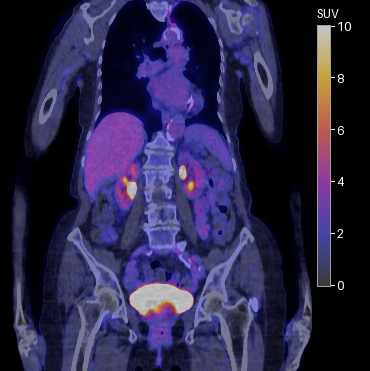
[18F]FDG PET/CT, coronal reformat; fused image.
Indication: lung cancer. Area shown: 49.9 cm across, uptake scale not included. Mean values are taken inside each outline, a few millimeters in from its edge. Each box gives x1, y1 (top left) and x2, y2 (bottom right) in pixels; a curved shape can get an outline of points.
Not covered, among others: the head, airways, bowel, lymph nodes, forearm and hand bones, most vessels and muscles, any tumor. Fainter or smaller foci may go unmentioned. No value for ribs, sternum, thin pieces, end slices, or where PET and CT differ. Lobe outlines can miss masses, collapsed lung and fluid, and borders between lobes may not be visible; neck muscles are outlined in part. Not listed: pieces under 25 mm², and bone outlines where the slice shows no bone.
The plane lies in the middle of the trunk.
The right adrenal gland is at x1=139 y1=149 x2=140 y2=154. The urinary bladder is at x1=155 y1=290 x2=191 y2=308 and x1=131 y1=290 x2=147 y2=307, peak over SUV 10, where the scale ends. Left kidney x1=178 y1=153 x2=204 y2=198: SUVmean about 3.2. The right kidney is at x1=113 y1=164 x2=139 y2=210, SUVmean about 4.1. Liver x1=84 y1=113 x2=144 y2=199: SUVmean about 3.4. The left lower lobe is at outline 209,91 215,93 215,99 217,100 215,113 224,134 218,131 217,127 203,122 185,124 186,120 190,120 202,112 205,104 205,98 202,93 208,93, SUVmean about 0.8. Right lower lobe x1=96 y1=79 x2=161 y2=138: SUVmean about 0.7. Right middle lobe at x1=102 y1=72 x2=142 y2=87. Left upper lobe, x1=171 y1=2 x2=219 y2=92, SUVmean about 0.6. Right upper lobe x1=101 y1=0 x2=165 y2=78: SUVmean about 0.5. Spleen, x1=183 y1=125 x2=231 y2=170, SUVmean about 2.4. The myocardium is at x1=186 y1=93 x2=203 y2=113, SUVmean about 2.3. Left atrium, x1=150 y1=74 x2=187 y2=106, SUVmean about 2.8. The aorta is at x1=167 y1=114 x2=184 y2=138 and x1=166 y1=30 x2=177 y2=41, SUVmean about 2.7. Left iliac artery: x1=192 y1=255 x2=203 y2=273. The left external iliac vein is at x1=192 y1=264 x2=201 y2=279. Left iliac vein: x1=173 y1=248 x2=188 y2=257. The right iliac vein is at x1=132 y1=244 x2=145 y2=256. Inferior vena cava at x1=152 y1=104 x2=157 y2=108. Pulmonary artery x1=140 y1=63 x2=161 y2=75 and x1=169 y1=49 x2=183 y2=62: SUVmean about 2.8. Left gluteus medius, x1=234 y1=241 x2=261 y2=294, SUVmean about 0.9. Right gluteus medius, x1=58 y1=244 x2=82 y2=298, SUVmean about 0.8. Left gluteus minimus, x1=225 y1=266 x2=235 y2=296, SUVmean about 0.9. Right gluteus minimus, x1=79 y1=255 x2=93 y2=296, SUVmean about 1.0. Left psoas, outline 175,169 189,209 195,240 191,240 186,235 183,218 180,214 174,182, SUVmean about 0.8. The left iliacus is at x1=204 y1=237 x2=238 y2=268, SUVmean about 0.9. Right psoas x1=121 y1=179 x2=141 y2=250: SUVmean about 0.8. Right iliopsoas, outline 84,241 87,241 94,250 109,251 114,255 119,262 117,270 112,272 107,266 99,263 91,256 85,247, SUVmean about 0.9. Left ilium and acetabulum outline 243,227 251,234 252,240 251,242 247,240 238,251 224,278 223,286 226,292 226,300 209,300 206,304 206,308 210,313 209,319 199,321 195,326 194,318 197,304 207,276 213,267 218,266 231,256 238,245: SUVmean about 1.1. Left ischium at x1=185 y1=331 x2=193 y2=344. The right ilium and acetabulum are at outline 75,227 79,230 82,243 88,252 97,262 110,269 114,274 123,299 126,323 121,317 112,315 116,308 116,302 109,294 99,294 97,296 94,293 96,278 79,248 72,240 67,238, SUVmean about 1.1. Right ischium at x1=129 y1=331 x2=135 y2=342. Left femur, x1=204 y1=295 x2=252 y2=370, SUVmean about 0.6. Right femur, x1=71 y1=294 x2=118 y2=370, SUVmean about 0.7. Left humerus, x1=254 y1=53 x2=271 y2=97 and x1=241 y1=12 x2=251 y2=25, SUVmean about 0.5. Right humerus x1=39 y1=88 x2=55 y2=124: SUVmean about 0.6. Left scapula x1=219 y1=4 x2=242 y2=34 and x1=244 y1=0 x2=256 y2=8: SUVmean about 0.8. The right scapula is at outline 113,2 109,10 101,17 95,19 92,25 92,41 85,43 85,39 90,36 90,28 82,15 82,5 88,4 86,13 90,18 93,18 105,11. Vertebrae (parts of 8 levels) x1=152 y1=2 x2=167 y2=4 and x1=149 y1=5 x2=167 y2=20 and x1=147 y1=134 x2=171 y2=148 and x1=144 y1=151 x2=172 y2=170 and x1=143 y1=171 x2=170 y2=187 and x1=164 y1=188 x2=170 y2=198 and x1=144 y1=190 x2=156 y2=206 and x1=144 y1=206 x2=177 y2=226 and x1=144 y1=227 x2=178 y2=247: SUVmean about 1.7. Right ribs at x1=146 y1=4 x2=148 y2=8 and x1=109 y1=16 x2=114 y2=25 and x1=102 y1=40 x2=104 y2=48 and x1=99 y1=56 x2=101 y2=64 and x1=97 y1=70 x2=100 y2=76 and x1=98 y1=83 x2=101 y2=89 and x1=97 y1=97 x2=100 y2=103 and x1=95 y1=113 x2=98 y2=120 and x1=87 y1=132 x2=89 y2=140 and x1=81 y1=156 x2=83 y2=166. Left ribs at x1=169 y1=5 x2=170 y2=10 and x1=208 y1=19 x2=215 y2=29 and x1=218 y1=40 x2=221 y2=46 and x1=220 y1=53 x2=223 y2=62 and x1=220 y1=65 x2=223 y2=73 and x1=219 y1=79 x2=221 y2=85 and x1=216 y1=93 x2=219 y2=103 and x1=218 y1=113 x2=221 y2=122 and x1=226 y1=134 x2=229 y2=143 and x1=232 y1=160 x2=235 y2=170.
On PET there is increased uptake at x1=129 y1=283 x2=192 y2=315, in or next to the urinary bladder (peak over SUV 10, where the scale ends). Increased uptake in or close to the left kidney lies at x1=179 y1=165 x2=186 y2=180 and x1=186 y1=181 x2=193 y2=192; highest among them: peak over SUV 10, where the scale ends. Increased uptake in or close to the right kidney lies at x1=121 y1=176 x2=135 y2=199 and x1=131 y1=167 x2=134 y2=175; highest among them: peak over SUV 10, where the scale ends.